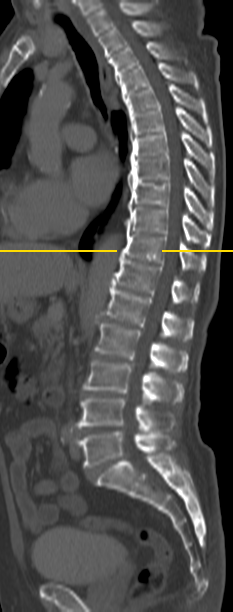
Sagittal CT along the spine; the yellow line, broken over the vertebra, marks the level of the next picture.
The slice is at T11.
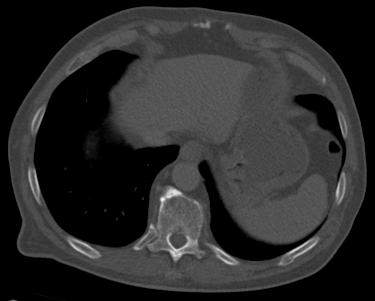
Axial CT, bone window.
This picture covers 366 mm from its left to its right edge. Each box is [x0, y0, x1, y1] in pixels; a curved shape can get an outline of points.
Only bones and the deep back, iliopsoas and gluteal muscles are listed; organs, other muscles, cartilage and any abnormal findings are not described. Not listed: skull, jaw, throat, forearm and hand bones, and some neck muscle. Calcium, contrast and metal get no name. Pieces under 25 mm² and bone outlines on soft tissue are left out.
[{"structure": "T11", "location": "[149, 187, 205, 260]"}, {"structure": "left rib 8", "location": "[338, 112, 346, 139]"}, {"structure": "left rib 9", "location": "[335, 173, 345, 205]"}, {"structure": "left rib 10", "location": "outline 313,238 317,238 317,242 311,248 296,256 291,262 278,265 283,255"}, {"structure": "left rib 11", "location": "[207, 244, 237, 264]"}, {"structure": "right rib 7", "location": "[66, 59, 75, 74]"}, {"structure": "right rib 8", "location": "[32, 106, 45, 134]"}, {"structure": "right rib 9", "location": "[29, 169, 40, 205]"}, {"structure": "right rib 10", "location": "[67, 238, 100, 257]"}, {"structure": "right rib 11", "location": "[133, 225, 156, 249]"}, {"structure": "left paraspinal muscles", "location": "[181, 258, 238, 280]"}, {"structure": "right paraspinal muscles", "location": "[112, 252, 169, 274]"}]